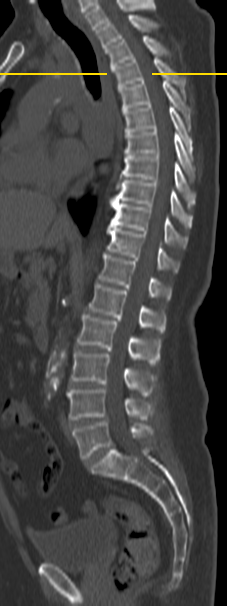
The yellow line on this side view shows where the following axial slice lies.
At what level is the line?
The slice is at T4.
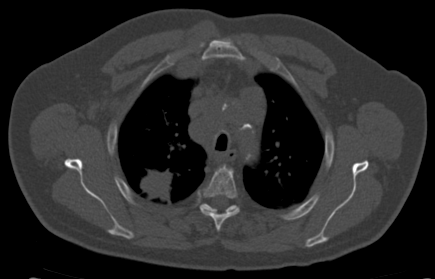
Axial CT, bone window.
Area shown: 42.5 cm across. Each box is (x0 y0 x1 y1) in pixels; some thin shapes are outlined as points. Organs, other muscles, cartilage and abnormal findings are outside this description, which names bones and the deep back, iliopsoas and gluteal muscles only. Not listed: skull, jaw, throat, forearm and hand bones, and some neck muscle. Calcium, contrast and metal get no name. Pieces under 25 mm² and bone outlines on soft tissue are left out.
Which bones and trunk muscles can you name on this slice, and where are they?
On this slice:
- T4 vertebra: (204 166 236 198) and (200 205 239 229)
- Part of T5: (202 204 215 211) and (227 205 235 211)
- Left 2nd rib: (272 61 298 87)
- Left 3rd rib: (325 131 333 169)
- Left 4th rib: (280 195 316 220)
- Right 2nd rib: (140 58 169 89)
- Right 3rd rib: (108 125 116 155)
- Right 4th rib: (116 178 135 204)
- Right 5th rib: (198 192 201 202)
- Sternum: (201 39 244 60)
- Left scapula: outline 362,161 367,161 368,166 356,176 355,190 350,199 335,212 326,225 326,239 308,246 306,240 321,230 330,214 350,194 353,187 352,166
- Right scapula: outline 69,158 77,158 82,162 85,186 102,200 123,227 131,231 131,237 109,231 113,225 110,215 84,189 78,172 65,165
- Left deep back muscles: (224 216 261 238)
- Right deep back muscles: (174 215 213 238)